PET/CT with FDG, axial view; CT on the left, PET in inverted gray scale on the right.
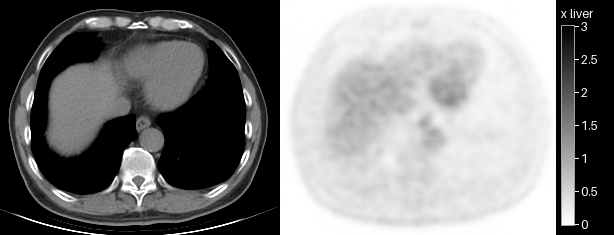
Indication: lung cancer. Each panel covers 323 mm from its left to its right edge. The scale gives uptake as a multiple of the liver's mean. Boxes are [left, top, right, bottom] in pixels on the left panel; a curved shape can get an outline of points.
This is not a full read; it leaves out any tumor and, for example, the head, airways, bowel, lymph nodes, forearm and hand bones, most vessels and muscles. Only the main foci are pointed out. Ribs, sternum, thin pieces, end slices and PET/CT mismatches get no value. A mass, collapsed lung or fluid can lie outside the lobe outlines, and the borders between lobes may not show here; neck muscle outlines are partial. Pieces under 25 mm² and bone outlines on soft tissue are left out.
Level of the lung bases and upper abdomen.
Liver [51, 67, 118, 149]: mean uptake on this slice 0.9 times the whole liver's mean. Left lower lobe, [158, 79, 245, 189], mean uptake 0.2 times the liver's. The right lower lobe is at [31, 85, 136, 194], mean uptake 0.4 times the liver's. The right middle lobe is at [37, 33, 98, 85], mean uptake 0.2 times the liver's. The left upper lobe is at [208, 42, 239, 82], mean uptake 0.2 times the liver's. Myocardium outline 183,43 195,44 202,50 204,65 201,75 182,104 170,110 158,109 146,97 145,82: mean uptake 0.9 times the liver's. Left ventricle [161, 48, 199, 96]: mean uptake 0.6 times the liver's. Right ventricle [120, 41, 182, 82]: mean uptake 0.6 times the liver's. Aorta, [140, 128, 164, 151], mean uptake 0.8 times the liver's. The inferior vena cava is at [105, 97, 130, 116], mean uptake 0.8 times the liver's. Left deep back muscles, [143, 192, 196, 211], mean uptake 0.3 times the liver's. Right deep back muscles [86, 195, 134, 212]: mean uptake 0.4 times the liver's. The sternum is at [138, 22, 143, 27]. Vertebrae (parts of two levels) at [121, 148, 154, 188] and [129, 189, 149, 204]. Right ribs: [37, 50, 49, 68] and [27, 92, 32, 109] and [25, 127, 30, 143] and [29, 158, 40, 177] and [104, 179, 117, 192] and [53, 190, 75, 201]. The left ribs are at [225, 50, 239, 68] and [244, 90, 250, 105] and [245, 123, 251, 137] and [240, 151, 248, 169] and [205, 185, 226, 197].